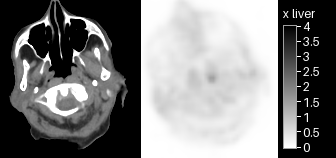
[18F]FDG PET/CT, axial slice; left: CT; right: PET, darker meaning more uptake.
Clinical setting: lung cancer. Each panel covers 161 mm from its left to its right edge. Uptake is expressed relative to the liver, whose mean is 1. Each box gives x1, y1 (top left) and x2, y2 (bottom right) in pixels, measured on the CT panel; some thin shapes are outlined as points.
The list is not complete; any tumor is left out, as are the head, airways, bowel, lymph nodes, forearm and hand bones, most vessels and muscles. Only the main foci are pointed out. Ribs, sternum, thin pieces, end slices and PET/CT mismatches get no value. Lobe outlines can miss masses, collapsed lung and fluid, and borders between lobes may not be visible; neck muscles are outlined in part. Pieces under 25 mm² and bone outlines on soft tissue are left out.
Level of the upper cervical spine.
Outlined structures:
- Cervical vertebrae (parts of two levels): outline 65,84 80,86 57,89 51,94 54,99 53,105 60,111 76,109 75,111 63,115 54,112 48,105 36,101 49,89 and x1=61 y1=88 x2=67 y2=95 and x1=82 y1=92 x2=86 y2=98